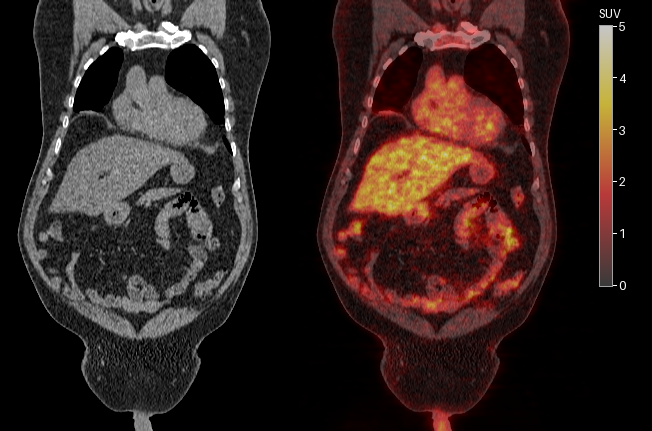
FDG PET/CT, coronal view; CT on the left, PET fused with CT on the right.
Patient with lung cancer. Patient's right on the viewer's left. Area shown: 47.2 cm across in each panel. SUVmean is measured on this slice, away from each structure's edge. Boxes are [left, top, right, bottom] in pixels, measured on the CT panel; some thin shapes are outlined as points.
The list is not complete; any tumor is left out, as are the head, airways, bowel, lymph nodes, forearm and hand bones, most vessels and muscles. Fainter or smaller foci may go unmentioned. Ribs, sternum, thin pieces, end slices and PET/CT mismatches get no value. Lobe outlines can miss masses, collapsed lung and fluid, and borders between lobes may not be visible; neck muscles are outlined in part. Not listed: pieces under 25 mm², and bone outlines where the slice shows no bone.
The plane lies in the middle of the trunk.
| Structure | Location | Uptake |
|---|---|---|
| liver | [49, 135, 185, 215] | - |
| right middle lobe | [73, 96, 109, 110] | - |
| left upper lobe | [166, 45, 224, 123] and [223, 137, 229, 149] | SUVmean 0.5 |
| right upper lobe | [73, 49, 122, 108] | SUVmean 0.5 |
| pancreas | [136, 187, 179, 205] | SUVmean 1.3 |
| stomach | [170, 161, 193, 183] and [103, 202, 130, 224] | - |
| myocardium | [158, 96, 205, 141] | SUVmean 1.6 |
| right atrium | [111, 90, 138, 132] | SUVmean 2.1 |
| left ventricle | [172, 101, 200, 134] | SUVmean 2.1 |
| right ventricle | [138, 90, 173, 140] | SUVmean 2.3 |
| aorta | [126, 67, 147, 104] | SUVmean 2.2 |
| pulmonary artery | [147, 77, 165, 91] | SUVmean 2.2 |
| left clavicle | [162, 22, 175, 31] | SUVmean 1.3 |
| sternum | [134, 30, 169, 48] | - |
| right ribs | [115, 34, 123, 44] and [100, 47, 108, 53] and [84, 60, 92, 68] and [75, 77, 80, 85] and [68, 97, 72, 106] and [63, 116, 67, 126] and [56, 139, 59, 153] | - |
| left ribs | [177, 32, 190, 46] and [199, 45, 205, 53] and [211, 60, 217, 66] and [219, 79, 224, 87] and [224, 99, 226, 108] and [225, 120, 229, 130] and [231, 142, 235, 155] and [234, 178, 238, 186] | - |